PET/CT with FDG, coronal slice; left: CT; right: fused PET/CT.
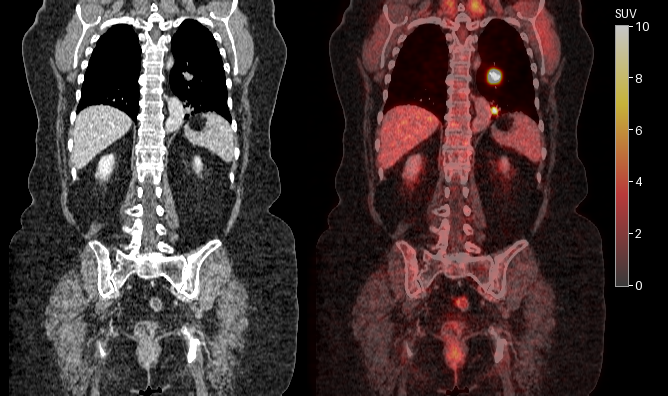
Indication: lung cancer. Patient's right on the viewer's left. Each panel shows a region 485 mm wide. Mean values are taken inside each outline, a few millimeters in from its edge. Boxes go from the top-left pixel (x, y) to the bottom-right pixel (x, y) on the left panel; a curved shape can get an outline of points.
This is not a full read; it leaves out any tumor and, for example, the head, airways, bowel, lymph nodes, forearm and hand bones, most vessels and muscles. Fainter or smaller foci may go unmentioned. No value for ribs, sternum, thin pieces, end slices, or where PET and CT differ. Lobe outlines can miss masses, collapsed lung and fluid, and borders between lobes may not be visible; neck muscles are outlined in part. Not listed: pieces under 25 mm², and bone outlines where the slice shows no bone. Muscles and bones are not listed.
The plane lies in the back part of the trunk.
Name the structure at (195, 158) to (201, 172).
Left kidney.
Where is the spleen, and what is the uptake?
At (184, 113) to (232, 160); mean SUV 2.4, below the liver.
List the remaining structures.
Right kidney: (96, 154) to (112, 177)
Upper lobe of the right lung: (93, 24) to (138, 53); mean SUV 0.6, well below the liver
Upper lobe of the left lung: (176, 21) to (215, 46); mean SUV 0.7, well below the liver
Aorta: (165, 98) to (183, 132) and (167, 58) to (172, 68); mean SUV 2.0, below the liver
Lower lobe of the left lung: (169, 36) to (229, 121); mean SUV 0.6, well below the liver
Liver: (72, 105) to (131, 168); mean SUV 3.1
Lower lobe of the right lung: (77, 47) to (140, 123); mean SUV 0.8, well below the liver
A focus of increased uptake lies in the left lung field, in or next to the lower lobe of the left lung, at (179, 68) to (195, 83); peak above the display maximum of SUV 10. There is a focus of increased uptake in the chest, left of the midline, next to the lower lobe of the left lung and the aorta (peak above the display maximum of SUV 10), at (183, 105) to (190, 115). There is a focus of increased uptake in the left paraspinal muscles (SUV up to 6.2 here), at (164, 0) to (174, 12). There is a focus of increased uptake in the right paraspinal muscles (SUV up to 5.1 here), at (140, 2) to (145, 7).